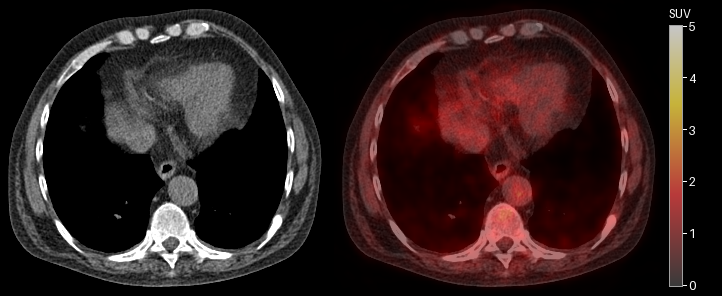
[18F]FDG PET/CT, axial slice; CT on the left, PET fused with CT on the right.
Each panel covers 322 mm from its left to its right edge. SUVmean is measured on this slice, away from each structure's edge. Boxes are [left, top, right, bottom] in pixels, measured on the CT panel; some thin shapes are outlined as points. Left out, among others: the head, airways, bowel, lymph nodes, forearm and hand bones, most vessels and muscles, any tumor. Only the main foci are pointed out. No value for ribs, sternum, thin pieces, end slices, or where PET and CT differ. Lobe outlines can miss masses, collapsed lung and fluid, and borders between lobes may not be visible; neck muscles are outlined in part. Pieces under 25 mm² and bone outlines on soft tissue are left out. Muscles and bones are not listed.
Level of the lung bases and upper abdomen.
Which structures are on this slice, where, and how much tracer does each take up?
On this slice:
Liver: [109, 107, 129, 134]
Lower lobe of the left lung: [189, 126, 286, 248]; mean SUV 0.4
Lower lobe of the right lung: [44, 106, 163, 251]; mean SUV 0.5
Middle lobe of the right lung: [49, 55, 106, 122]; mean SUV 0.4
Upper lobe of the left lung: [246, 72, 283, 126]; mean SUV 0.2
Heart muscle: [184, 63, 237, 145]; mean SUV 0.9
Left ventricle: [209, 70, 228, 105]
Right ventricle: [147, 63, 209, 108]; mean SUV 1.2
Aorta: [167, 175, 197, 206]; mean SUV 1.5
IVC: [126, 124, 154, 152]; mean SUV 1.4